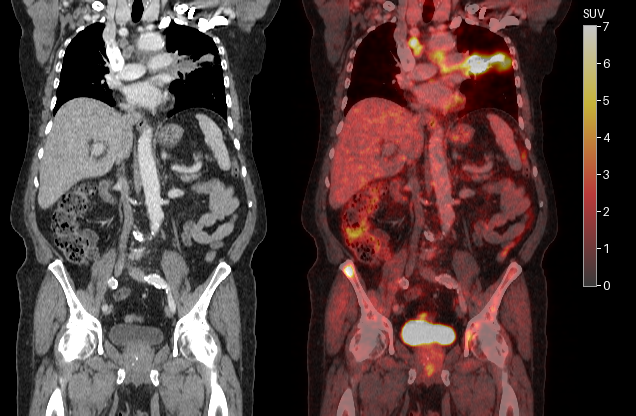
18F-FDG PET/CT, coronal slice; left: CT; right: fused PET/CT.
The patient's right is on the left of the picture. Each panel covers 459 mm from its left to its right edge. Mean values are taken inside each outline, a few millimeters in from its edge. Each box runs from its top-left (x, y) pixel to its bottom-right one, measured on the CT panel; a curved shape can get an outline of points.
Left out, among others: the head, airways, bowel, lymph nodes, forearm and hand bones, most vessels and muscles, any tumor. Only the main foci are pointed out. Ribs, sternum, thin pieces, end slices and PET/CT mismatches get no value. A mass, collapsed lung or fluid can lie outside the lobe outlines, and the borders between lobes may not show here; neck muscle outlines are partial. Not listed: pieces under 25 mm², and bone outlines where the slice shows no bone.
The plane lies in the middle of the trunk.
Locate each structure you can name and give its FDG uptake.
Outlined structures:
- Right adrenal: (121, 165) to (123, 171)
- Bladder: (109, 324) to (162, 346); peak above the display maximum of SUV 7
- Liver: (37, 97) to (131, 209); mean SUV 2.1
- Lower lobe of the left lung: (167, 69) to (226, 119); mean SUV 0.6
- Lower lobe of the right lung: outline (63, 88) (81, 88) (82, 90) (98, 92) (103, 96) (111, 96) (114, 104) (110, 106) (92, 96) (73, 96) (63, 102) (54, 113) (57, 98) (56, 92); mean SUV 0.5
- Middle lobe of the right lung: (57, 75) to (111, 95); mean SUV 0.5
- Upper lobe of the left lung: (164, 21) to (218, 53) and (169, 77) to (189, 95) and (194, 71) to (204, 74); mean SUV 0.7
- Upper lobe of the right lung: (61, 22) to (107, 76); mean SUV 0.5
- Pancreas: (180, 174) to (199, 183); mean SUV 1.4
- Spleen: (195, 114) to (230, 170); mean SUV 1.7
- Stomach with its contents: (157, 124) to (182, 147); mean SUV 2.1
- Left lobe of the thyroid: (142, 0) to (158, 21); mean SUV 1.9
- Right lobe of the thyroid: (116, 0) to (129, 23); mean SUV 2.0
- Left atrium: (124, 81) to (160, 108); mean SUV 1.9
- Right atrium: (121, 103) to (131, 110)
- Aorta: (137, 127) to (163, 233) and (137, 34) to (162, 50); mean SUV 1.7
- Left iliac artery: outline (148, 274) (159, 275) (168, 285) (173, 298) (173, 312) (168, 303) (166, 290) (145, 280) (144, 277); mean SUV 1.3
- Right iliac artery: (108, 277) to (116, 288) and (101, 304) to (107, 310)
- Left iliac vein: (127, 266) to (143, 280)
- Left external iliac vein: (164, 305) to (173, 318)
- Right common iliac vein: (115, 260) to (123, 274); mean SUV 1.0
- Right iliac vein: (103, 305) to (111, 314)
- IVC: (118, 176) to (132, 258) and (122, 107) to (140, 136) and (115, 146) to (126, 164); mean SUV 1.6
- Portal or splenic vein: (171, 161) to (201, 173) and (91, 142) to (104, 155); mean SUV 1.4
- Pulmonary artery: (116, 64) to (143, 80) and (149, 54) to (171, 68); mean SUV 1.6
- Left gluteus medius: (221, 275) to (237, 336); mean SUV 1.1
- Right gluteus medius: (33, 275) to (54, 340); mean SUV 1.3
- Left gluteus minimus: (208, 289) to (224, 340); mean SUV 0.8
- Right gluteus minimus: (49, 281) to (67, 338); mean SUV 1.0
- Left iliopsoas muscle: (162, 251) to (213, 316) and (205, 369) to (212, 379); mean SUV 0.9
- Right iliopsoas muscle: outline (107, 251) (114, 251) (114, 261) (107, 277) (106, 288) (100, 298) (98, 310) (92, 316) (80, 303) (68, 282) (68, 277) (71, 279) (76, 292) (77, 290) (86, 289) (89, 286) (94, 262) (100, 259) and (61, 365) to (69, 379); mean SUV 1.4
- Left iliac bone and acetabulum: outline (223, 260) (229, 266) (230, 271) (215, 285) (208, 300) (203, 317) (208, 326) (206, 331) (192, 329) (181, 340) (180, 338) (177, 341) (176, 355) (172, 355) (174, 330) (178, 320) (187, 315) (197, 303) (204, 290) (208, 288) (216, 271) (216, 266); mean SUV 1.8 outside the focus
- Left ischiopubic ramus: (150, 369) to (157, 385)
- Right iliac bone and acetabulum: outline (55, 259) (60, 260) (65, 278) (79, 304) (100, 324) (101, 353) (97, 351) (97, 343) (89, 334) (84, 331) (69, 331) (66, 325) (70, 316) (70, 307) (66, 299) (65, 290) (52, 273) (52, 270) (48, 269) (49, 264); mean SUV 1.5 outside the focus
- Right ischiopubic ramus: (116, 369) to (124, 383)
- Left clavicle: (176, 4) to (186, 14)
- Right clavicle: (93, 2) to (102, 10)
- Left femur: outline (196, 328) (208, 332) (216, 347) (217, 351) (212, 368) (215, 373) (215, 379) (224, 395) (227, 415) (208, 415) (211, 396) (211, 371) (206, 364) (195, 359) (192, 353) (183, 355) (180, 349) (183, 332) (195, 330); mean SUV 0.9
- Right femur: (58, 326) to (94, 363) and (45, 388) to (63, 415); mean SUV 0.9
- Vertebra: (133, 232) to (140, 239)
- Right ribs: (94, 17) to (104, 21) and (76, 26) to (82, 31) and (65, 39) to (69, 44) and (59, 51) to (64, 57) and (55, 62) to (61, 70) and (54, 79) to (58, 87) and (51, 96) to (55, 110) and (45, 122) to (51, 134) and (38, 148) to (42, 156) and (35, 178) to (37, 186)
- Left ribs: (174, 19) to (186, 25) and (199, 28) to (204, 31) and (213, 37) to (218, 42) and (219, 47) to (223, 53) and (221, 60) to (225, 68) and (223, 77) to (228, 87) and (226, 96) to (230, 106) and (228, 118) to (232, 128) and (235, 139) to (238, 149) and (242, 167) to (245, 177)
Increased uptake in or close to the bladder lies at (110, 313) to (164, 346); peak above the display maximum of SUV 7.
Increased uptake in the chest, left of the midline, next to the upper lobe of the left lung and the pulmonary artery covers (149, 51) to (221, 76) (peak above the display maximum of SUV 7). There is a focus of increased uptake in the right iliac bone (peak above the display maximum of SUV 7), at (53, 266) to (62, 276). A focus of increased uptake lies in the chest, right of the midline, at (116, 36) to (131, 55); peak above the display maximum of SUV 7. There is a focus of increased uptake in the chest, near the midline, next to the aorta and the pulmonary artery (SUV up to 5.5 here), at (137, 51) to (153, 63). Focal uptake in the left acetabulum, at (177, 335) to (179, 340): SUV up to 4.5 here.
Further areas of uptake in the abdomen or pelvis: (55, 229) to (72, 237); SUV up to 4.7 here.